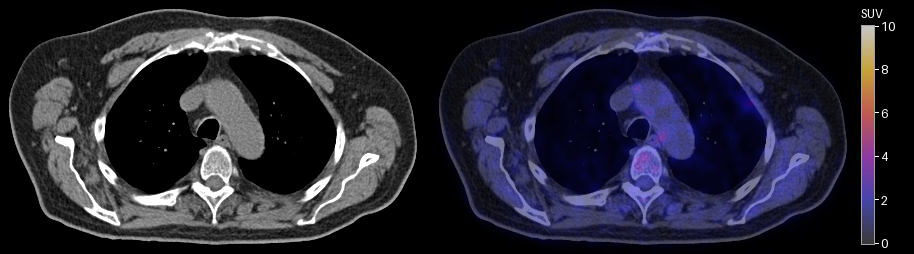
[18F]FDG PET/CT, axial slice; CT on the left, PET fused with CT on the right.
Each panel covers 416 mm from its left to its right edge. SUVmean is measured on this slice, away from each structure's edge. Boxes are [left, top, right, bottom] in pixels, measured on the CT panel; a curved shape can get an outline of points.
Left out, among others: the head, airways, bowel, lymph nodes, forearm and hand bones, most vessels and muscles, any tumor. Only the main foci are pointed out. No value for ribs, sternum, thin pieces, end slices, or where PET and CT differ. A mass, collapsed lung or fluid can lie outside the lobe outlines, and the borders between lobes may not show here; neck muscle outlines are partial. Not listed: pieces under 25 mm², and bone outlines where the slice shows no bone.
The slice passes through the chest.
The left lower lobe is at [240, 160, 319, 192], SUVmean about 0.5. The left upper lobe is at [232, 57, 336, 170], SUVmean about 0.7. The right upper lobe is at [106, 54, 205, 192], SUVmean about 0.5. The aorta is at [206, 80, 263, 158], SUVmean about 1.6. Left deep back muscles, [220, 196, 251, 219], SUVmean about 1.5. The right deep back muscles are at [177, 196, 208, 219], SUVmean about 1.5. The left scapula is at outline 366,153 379,156 372,165 371,163 367,167 364,166 345,183 337,199 318,210 313,223 298,224 300,219 311,219 322,203 339,193 342,181 356,171 360,159. Right scapula outline 57,136 72,139 73,168 93,199 102,208 115,212 118,224 86,209 91,205 91,200 70,167 69,148 57,142: SUVmean about 1.3. Sternum: [204, 34, 238, 51]. Vertebra, [201, 146, 231, 184] and outline 198,183 214,193 223,186 233,188 233,192 217,205 214,222 214,213 209,203 194,189, SUVmean about 2.5. Right ribs at [130, 48, 177, 78] and [95, 117, 105, 141] and [100, 162, 116, 184] and [135, 189, 181, 204]. Left ribs: [269, 46, 310, 82] and [335, 125, 343, 162] and [301, 177, 328, 201].